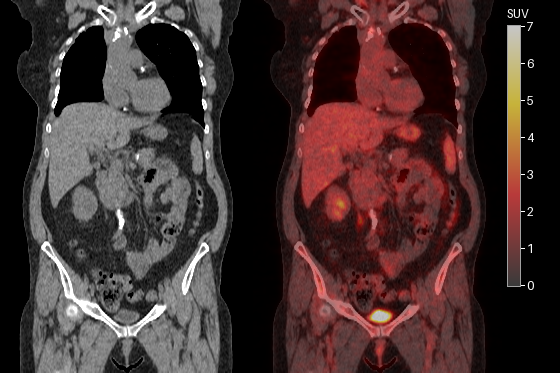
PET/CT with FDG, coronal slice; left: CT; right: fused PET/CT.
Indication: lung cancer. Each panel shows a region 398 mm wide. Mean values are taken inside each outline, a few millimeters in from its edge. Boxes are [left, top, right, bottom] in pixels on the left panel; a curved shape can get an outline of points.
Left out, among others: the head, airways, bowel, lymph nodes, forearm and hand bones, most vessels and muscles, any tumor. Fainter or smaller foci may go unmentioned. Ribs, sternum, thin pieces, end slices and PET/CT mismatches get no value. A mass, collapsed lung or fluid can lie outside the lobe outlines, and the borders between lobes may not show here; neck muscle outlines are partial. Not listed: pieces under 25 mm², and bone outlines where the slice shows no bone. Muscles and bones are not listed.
The plane lies in the middle of the trunk.
The bladder is at [114, 309, 138, 323], peak above the display maximum of SUV 7. Right kidney [72, 186, 96, 220]: mean SUV 2.4. Liver [48, 103, 152, 207]: mean SUV 2.2. Lower lobe of the left lung, [163, 101, 203, 126], mean SUV 0.5. Lower lobe of the right lung outline 81,92 101,92 102,98 100,100 70,102 65,104 57,115 54,113 58,99 72,94 80,94: mean SUV 0.5. The middle lobe of the right lung is at [58, 67, 104, 98], mean SUV 0.5. The upper lobe of the left lung is at [135, 24, 200, 104], mean SUV 0.5. Upper lobe of the right lung, [62, 26, 105, 70], mean SUV 0.5. Pancreas [106, 161, 125, 192] and [137, 148, 153, 166] and [124, 157, 127, 160]: mean SUV 1.8. Spleen [190, 135, 202, 173]: mean SUV 2.5. Stomach with its contents [142, 124, 167, 140]: mean SUV 2.4. Heart muscle, outline 149,75 160,77 169,88 169,102 162,110 140,111 133,106 131,94 135,101 148,109 153,109 163,102 165,94 158,81 140,80 142,77 148,77, mean SUV 1.3. Right atrium, [100, 69, 128, 108], mean SUV 1.6. Left ventricle, [129, 81, 164, 108], mean SUV 1.6. Aorta, [109, 34, 134, 85] and [117, 210, 122, 222], mean SUV 1.7. Left external iliac artery at [158, 283, 162, 290]. Right common iliac artery: [112, 225, 120, 237]. Right external iliac artery: [90, 283, 92, 288]. The left external iliac or femoral vein is at [158, 289, 163, 299]. Right external iliac or femoral vein at [90, 287, 92, 295]. Portal or splenic vein: [89, 141, 104, 155] and [110, 159, 119, 164] and [128, 163, 134, 168]. Pulmonary artery [128, 49, 141, 66]: mean SUV 1.6.
Increased uptake in or close to the right kidney lies at [87, 202, 89, 205]; SUV up to 4.1 here.